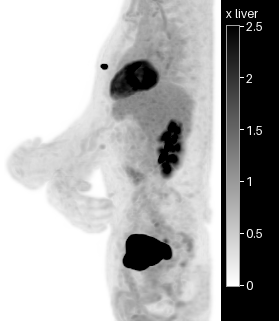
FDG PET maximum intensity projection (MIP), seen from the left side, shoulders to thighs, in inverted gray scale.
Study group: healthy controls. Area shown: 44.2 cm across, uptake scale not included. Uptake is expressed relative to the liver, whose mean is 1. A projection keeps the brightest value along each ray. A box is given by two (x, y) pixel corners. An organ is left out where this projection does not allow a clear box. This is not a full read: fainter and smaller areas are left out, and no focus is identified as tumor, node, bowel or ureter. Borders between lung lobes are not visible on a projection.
[{"structure": "heart", "location": "(109, 51)-(170, 101)", "uptake": "peak over 2.5 x liver, where the scale ends"}, {"structure": "liver", "location": "(108, 79)-(193, 158)", "uptake": "projected value about 1.1 x the liver's mean"}, {"structure": "urinary bladder", "location": "(121, 233)-(171, 272)", "uptake": "peak over 2.5 x liver, where the scale ends"}, {"structure": "kidney region", "location": "(152, 111)-(186, 187)", "uptake": "peak over 2.5 x liver, where the scale ends"}]
Focal uptake in or next to an arm or hand, at (99, 63)-(107, 69): peak over 2.5 x liver, where the scale ends.